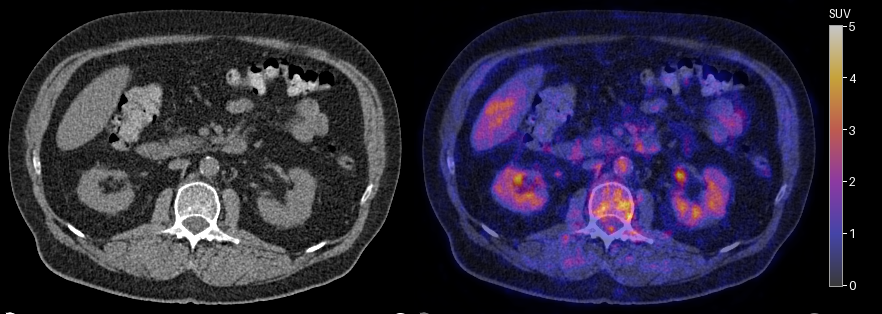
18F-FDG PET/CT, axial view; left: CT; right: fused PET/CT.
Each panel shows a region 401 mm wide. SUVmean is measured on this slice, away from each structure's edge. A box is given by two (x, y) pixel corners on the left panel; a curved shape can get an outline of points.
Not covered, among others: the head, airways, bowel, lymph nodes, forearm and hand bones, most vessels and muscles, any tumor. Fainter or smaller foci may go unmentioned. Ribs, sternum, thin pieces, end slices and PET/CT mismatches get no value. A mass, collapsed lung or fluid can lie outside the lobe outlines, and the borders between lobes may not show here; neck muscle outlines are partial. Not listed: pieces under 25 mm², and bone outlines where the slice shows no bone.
The slice passes through the abdomen.
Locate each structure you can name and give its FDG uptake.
Left kidney (258, 168)-(315, 226): SUVmean 2.3. Right kidney, (77, 168)-(133, 212), SUVmean 2.3. Liver, (56, 65)-(129, 150), SUVmean 1.8. The pancreas is at (167, 136)-(203, 155), SUVmean 1.4. Aorta (199, 156)-(218, 176): SUVmean 2.4. The inferior vena cava is at (168, 159)-(189, 169). Left deep back muscles, (198, 242)-(284, 283), SUVmean 0.8. Right deep back muscles (105, 237)-(186, 276): SUVmean 1.0. The left psoas is at (222, 190)-(237, 227), SUVmean 0.9. Right psoas, (154, 191)-(170, 221), SUVmean 1.3. Vertebra, (164, 182)-(238, 247), SUVmean 2.6. Right ribs at (33, 153)-(40, 172) and (67, 223)-(83, 235). Left ribs: (362, 183)-(372, 201) and (307, 242)-(324, 250).